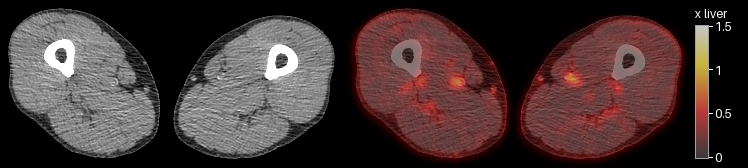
FDG PET/CT, axial slice; left: CT; right: fused PET/CT.
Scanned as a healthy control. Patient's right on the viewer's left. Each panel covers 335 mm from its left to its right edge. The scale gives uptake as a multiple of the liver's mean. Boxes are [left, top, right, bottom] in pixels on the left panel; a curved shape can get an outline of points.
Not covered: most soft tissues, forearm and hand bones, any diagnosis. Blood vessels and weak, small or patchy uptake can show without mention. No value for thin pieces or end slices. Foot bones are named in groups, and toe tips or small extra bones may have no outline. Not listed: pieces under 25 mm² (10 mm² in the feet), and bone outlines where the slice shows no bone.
Thighs.
| Structure | Location | Uptake |
|---|---|---|
| left femur | [265, 44, 298, 79] | mean uptake 0.1 times the liver's |
| right femur | [44, 39, 74, 76] | mean uptake 0.1 times the liver's |